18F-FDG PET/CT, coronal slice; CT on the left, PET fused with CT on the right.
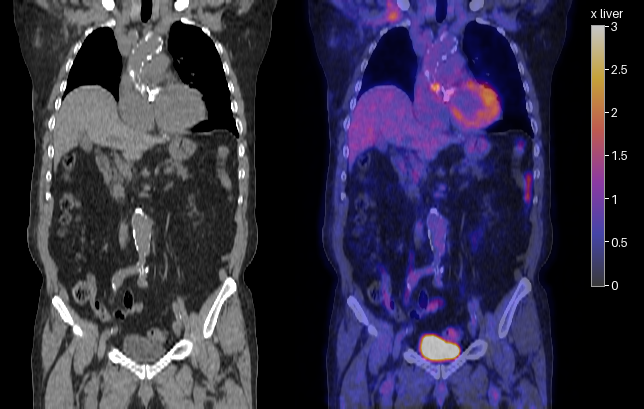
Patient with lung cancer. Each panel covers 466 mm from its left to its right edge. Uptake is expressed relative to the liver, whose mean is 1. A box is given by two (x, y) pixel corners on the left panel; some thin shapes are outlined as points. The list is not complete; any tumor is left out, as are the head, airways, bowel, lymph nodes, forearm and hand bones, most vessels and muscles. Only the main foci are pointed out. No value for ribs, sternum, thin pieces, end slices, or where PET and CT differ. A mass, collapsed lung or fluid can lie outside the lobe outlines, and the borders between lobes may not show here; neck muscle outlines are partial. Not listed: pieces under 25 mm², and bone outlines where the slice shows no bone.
The plane lies in the middle of the trunk.
Left adrenal at (164, 181)-(171, 189). The bladder is at (124, 334)-(164, 361), peak above the display maximum of 3 x liver. Gallbladder at (78, 134)-(91, 149). Liver, (54, 87)-(167, 171), here 1.0 times the whole liver's mean. The lower lobe of the left lung is at (194, 116)-(237, 136). Middle lobe of the right lung at (108, 84)-(117, 99). Upper lobe of the left lung, (169, 22)-(231, 121), about 0.2 x liver. Upper lobe of the right lung (65, 28)-(121, 93): about 0.2 x liver. The pancreas is at (112, 169)-(127, 199) and (168, 162)-(187, 177). Stomach with its contents (169, 137)-(196, 161): about 0.8 x liver. Left lobe of the thyroid at (152, 0)-(158, 21). The right lobe of the thyroid is at (130, 0)-(140, 21). Heart muscle, outline (167, 84) (186, 84) (187, 87) (194, 87) (194, 90) (197, 91) (204, 103) (204, 118) (194, 127) (191, 127) (190, 130) (185, 130) (184, 133) (164, 133) (163, 130) (158, 130) (155, 124) (153, 109) (156, 109) (162, 124) (168, 125) (169, 128) (181, 128) (182, 125) (187, 125) (198, 115) (199, 109) (194, 97) (190, 93) (185, 93) (184, 90) (165, 90), about 1.1 x liver. Right atrium (118, 84)-(151, 127): about 0.8 x liver. Left ventricle (153, 91)-(198, 127): about 1.1 x liver. Aorta (132, 209)-(151, 252) and (130, 34)-(160, 74): about 0.8 x liver. Left iliac artery: (138, 269)-(147, 286) and (173, 303)-(181, 327). Right iliac artery outline (140, 253) (144, 253) (143, 268) (140, 271) (135, 271) (134, 274) (128, 274) (127, 277) (123, 278) (117, 289) (114, 289) (111, 283) (114, 275) (122, 272) (123, 269) (129, 269) (130, 265) (136, 265) (139, 261): about 0.9 x liver. The right external iliac artery is at (111, 328)-(116, 333). The left external iliac vein is at (173, 322)-(180, 336). Right external iliac or femoral vein at (102, 331)-(110, 342). Portal or splenic vein at (115, 156)-(131, 177) and (164, 169)-(171, 174). The pulmonary artery is at (142, 56)-(166, 77), about 0.8 x liver. Left gluteus medius, (226, 297)-(242, 339), about 0.3 x liver. The left gluteus minimus is at (217, 303)-(228, 346), about 0.3 x liver. Right gluteus minimus: (57, 315)-(60, 324). Left iliopsoas muscle, outline (220, 284) (220, 292) (216, 302) (207, 312) (201, 328) (201, 339) (204, 343) (205, 352) (209, 353) (210, 350) (214, 350) (218, 356) (217, 374) (210, 380) (204, 374) (197, 361) (194, 343) (185, 336) (179, 303) (182, 303) (184, 311) (188, 315) (191, 315) (192, 312) (198, 312) (210, 296) (210, 293) (213, 293), about 0.5 x liver. Right iliopsoas muscle, (73, 315)-(99, 374), about 0.6 x liver. Left iliac bone outline (227, 278) (231, 278) (234, 281) (235, 289) (221, 303) (212, 333) (210, 336) (204, 336) (206, 318) (215, 305): about 0.5 x liver. The left pelvic bone is at outline (180, 340) (189, 340) (191, 343) (188, 355) (184, 355) (183, 358) (171, 358) (153, 377) (147, 377) (147, 365) (154, 365) (160, 359) (164, 359) (167, 353) (173, 350), about 0.5 x liver. Right pubis, outline (113, 350) (118, 350) (122, 356) (125, 356) (126, 359) (131, 359) (136, 365) (143, 365) (143, 377) (139, 377) (134, 371) (130, 371) (130, 368) (126, 367) (125, 364) (112, 361) (109, 358) (109, 353) (112, 353), about 0.6 x liver. The right iliac bone is at (52, 297)-(72, 324) and (73, 325)-(80, 333), about 0.5 x liver. The left clavicle is at (175, 0)-(187, 11). The right clavicle is at (103, 0)-(113, 11). The right ribs are at (103, 22)-(114, 27) and (85, 28)-(91, 36) and (74, 44)-(80, 52) and (66, 59)-(72, 71) and (60, 81)-(66, 90) and (55, 100)-(60, 108) and (48, 116)-(54, 130) and (48, 147)-(53, 158) and (46, 172)-(50, 180) and (46, 194)-(50, 199). Left ribs: (181, 19)-(193, 24) and (202, 28)-(209, 36) and (216, 44)-(221, 52) and (223, 62)-(228, 74) and (228, 84)-(233, 93) and (231, 103)-(236, 111) and (236, 119)-(241, 133) and (239, 147)-(243, 155) and (239, 172)-(244, 177) and (238, 200)-(241, 205).
Focal uptake in the lower neck or upper chest, right of the midline, at (93, 9)-(102, 21): up to 1.9 x liver. Focal uptake in the lower neck, right of the midline, at (92, 3)-(95, 5): up to 1.4 x liver.